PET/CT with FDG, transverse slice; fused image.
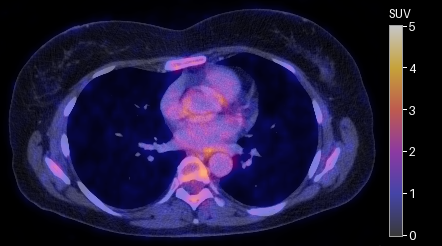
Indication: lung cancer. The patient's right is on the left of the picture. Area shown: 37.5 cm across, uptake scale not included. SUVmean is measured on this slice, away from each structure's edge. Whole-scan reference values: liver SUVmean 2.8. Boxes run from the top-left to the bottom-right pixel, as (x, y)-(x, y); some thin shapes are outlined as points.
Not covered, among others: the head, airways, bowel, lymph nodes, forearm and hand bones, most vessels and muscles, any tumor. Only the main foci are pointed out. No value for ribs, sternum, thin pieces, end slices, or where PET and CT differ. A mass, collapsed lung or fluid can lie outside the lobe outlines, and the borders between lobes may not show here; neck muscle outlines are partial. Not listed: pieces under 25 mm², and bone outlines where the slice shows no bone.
Chest.
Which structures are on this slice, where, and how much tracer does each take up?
[{"structure": "left lower lobe", "location": "(220, 145)-(313, 206) and (240, 142)-(251, 152)", "uptake": "SUVmean about 0.5, well below the liver"}, {"structure": "right lower lobe", "location": "(67, 104)-(185, 207)", "uptake": "SUVmean about 0.5, well below the liver"}, {"structure": "right middle lobe", "location": "(76, 68)-(177, 132)", "uptake": "SUVmean about 0.4, well below the liver"}, {"structure": "left upper lobe", "location": "(221, 53)-(317, 156)", "uptake": "SUVmean about 0.4, well below the liver"}, {"structure": "myocardium", "location": "(227, 96)-(248, 112)"}, {"structure": "left atrium", "location": "(177, 116)-(239, 150)", "uptake": "SUVmean about 1.7, below the liver"}, {"structure": "right atrium", "location": "(158, 82)-(183, 124)", "uptake": "SUVmean about 1.7, below the liver"}, {"structure": "right ventricle", "location": "(192, 67)-(242, 98)", "uptake": "SUVmean about 1.5, below the liver"}, {"structure": "aorta", "location": "(209, 153)-(232, 177) and (183, 94)-(212, 113)", "uptake": "SUVmean about 1.7, below the liver"}, {"structure": "left deep back muscles", "location": "(200, 201)-(232, 221)", "uptake": "SUVmean about 1.0"}, {"structure": "right deep back muscles", "location": "(155, 201)-(189, 221)", "uptake": "SUVmean about 0.8"}, {"structure": "left scapula", "location": "(315, 149)-(339, 180)"}, {"structure": "right scapula", "location": "(46, 159)-(68, 182)"}, {"structure": "sternum", "location": "(167, 56)-(206, 69)"}, {"structure": "vertebrae (parts of two levels)", "location": "(178, 157)-(199, 169) and (180, 167)-(208, 183) and (177, 188)-(185, 192) and (177, 190)-(211, 209) and (217, 199)-(222, 204)"}, {"structure": "right ribs", "location": "(93, 65)-(114, 76) and (64, 97)-(75, 113) and (61, 134)-(68, 155) and (158, 179)-(177, 203) and (78, 181)-(117, 213)"}, {"structure": "left ribs", "location": "(274, 59)-(293, 70) and (312, 101)-(320, 121) and (309, 151)-(320, 177) and (250, 202)-(285, 215)"}]